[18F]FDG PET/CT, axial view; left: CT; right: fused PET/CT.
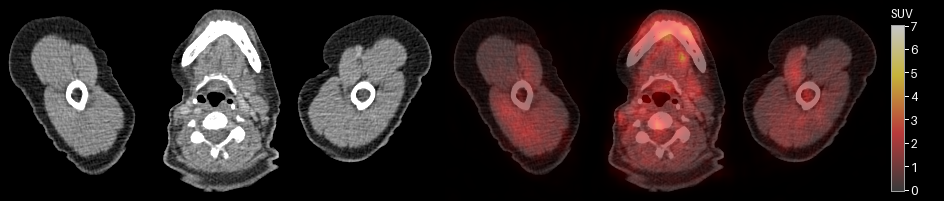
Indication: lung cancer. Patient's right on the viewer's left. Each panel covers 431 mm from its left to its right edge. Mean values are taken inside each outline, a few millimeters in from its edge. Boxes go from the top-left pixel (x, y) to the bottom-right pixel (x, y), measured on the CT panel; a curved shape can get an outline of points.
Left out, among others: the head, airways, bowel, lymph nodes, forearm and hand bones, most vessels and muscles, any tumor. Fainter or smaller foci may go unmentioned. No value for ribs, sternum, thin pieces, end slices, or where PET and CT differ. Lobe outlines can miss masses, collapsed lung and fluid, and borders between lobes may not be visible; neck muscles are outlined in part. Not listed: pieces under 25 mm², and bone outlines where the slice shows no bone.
Level of the middle cervical spine.
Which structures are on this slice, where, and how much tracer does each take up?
The left humerus is at (351, 81) to (374, 109), SUVmean 1.7. Right humerus, (66, 79) to (87, 109), SUVmean 1.1. Cervical vertebrae (parts of two levels), (202, 113) to (226, 129) and (188, 120) to (194, 126) and (218, 127) to (244, 146) and (192, 131) to (203, 138) and (192, 137) to (203, 143) and (212, 148) to (218, 156), SUVmean 2.3.
There is a focus of increased uptake at the level of the middle of the neck, over 4 cm in front of the spine (peak SUV 3.6 in this picture), at (236, 28) to (246, 38). There is a focus of increased uptake at the level of the middle of the neck, over 4 cm in front of the spine, near the midline (peak SUV 3.5 in this picture), at (214, 30) to (226, 40).